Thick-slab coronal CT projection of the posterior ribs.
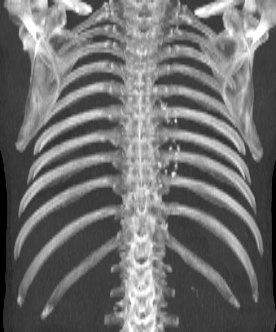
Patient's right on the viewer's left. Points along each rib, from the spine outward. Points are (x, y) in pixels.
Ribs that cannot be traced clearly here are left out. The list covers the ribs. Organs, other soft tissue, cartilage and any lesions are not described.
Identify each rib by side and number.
Right rib 1: (95, 13)
Left rib 1: (194, 17)
Right rib 2: (74, 30)
Left rib 2: (214, 34)
Right rib 3: (114, 33)
Left rib 3: (173, 35) (193, 37)
Right rib 4: (113, 47) (92, 48)
Left rib 4: (171, 51) (192, 53)
Right rib 5: (111, 66) (90, 68) (69, 79)
Left rib 5: (169, 69) (190, 71) (210, 82)
Right rib 6: (110, 87) (89, 89) (68, 100)
Left rib 6: (168, 90) (189, 92) (209, 102)
Right rib 7: (109, 112) (89, 115) (68, 123)
Left rib 7: (168, 112) (189, 113) (210, 121)
Right rib 8: (110, 135) (89, 138) (69, 146)
Left rib 8: (169, 133) (190, 136) (211, 144)
Right rib 9: (111, 155) (90, 160) (70, 168)
Left rib 9: (169, 155) (190, 158) (211, 167)
Right rib 10: (112, 180) (91, 185) (71, 194)
Left rib 10: (170, 180) (191, 184) (213, 194)
Right rib 11: (113, 210) (92, 216) (71, 228)
Left rib 11: (171, 208) (192, 213) (213, 224)
Right rib 12: (113, 243) (92, 259) (71, 277)
Left rib 12: (171, 242) (192, 259) (213, 276)